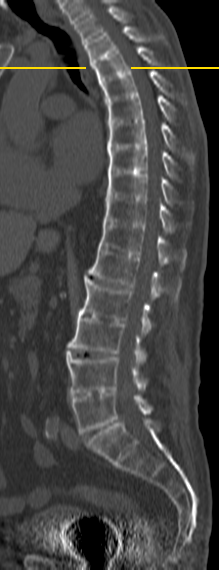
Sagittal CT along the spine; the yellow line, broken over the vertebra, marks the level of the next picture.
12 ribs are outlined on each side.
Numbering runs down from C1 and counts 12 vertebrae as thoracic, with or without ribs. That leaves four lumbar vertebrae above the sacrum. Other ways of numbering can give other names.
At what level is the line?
The slice is at T4.
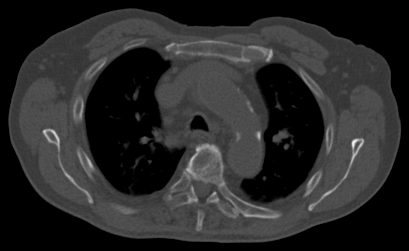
Transverse CT slice, bone window.
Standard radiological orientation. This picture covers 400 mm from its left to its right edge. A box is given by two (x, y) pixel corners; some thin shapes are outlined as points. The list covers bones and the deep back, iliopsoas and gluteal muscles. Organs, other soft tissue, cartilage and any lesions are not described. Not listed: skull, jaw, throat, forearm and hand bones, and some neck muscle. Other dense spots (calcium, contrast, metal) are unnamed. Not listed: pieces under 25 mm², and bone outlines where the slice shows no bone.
Structures:
T4: (187, 144)-(223, 184) and (196, 210)-(203, 230)
Part of T5: (167, 185)-(197, 207) and (207, 191)-(237, 215)
Left rib 2: (299, 70)-(321, 97)
Left rib 3: (325, 125)-(332, 153)
Left rib 4: (304, 171)-(320, 197)
Left rib 5: outline (223, 186) (242, 201) (277, 211) (280, 215) (244, 215) (222, 195) (220, 189)
Right rib 2: (124, 39)-(144, 49)
Right rib 3: (85, 58)-(106, 78)
Right rib 4: (73, 98)-(83, 123)
Right rib 5: (78, 148)-(94, 180) and (166, 177)-(186, 198)
Sternum: (177, 40)-(244, 61)
Left scapula: outline (357, 137) (362, 138) (363, 143) (347, 175) (332, 192) (309, 210) (309, 205) (332, 188) (344, 175) (351, 159) (351, 141)
Right scapula: outline (46, 128) (51, 128) (58, 134) (62, 165) (77, 184) (88, 191) (92, 202) (63, 172) (58, 160) (57, 147) (43, 134)
Left paraspinal muscles: (205, 210)-(237, 229)
Right paraspinal muscles: (158, 207)-(194, 227)